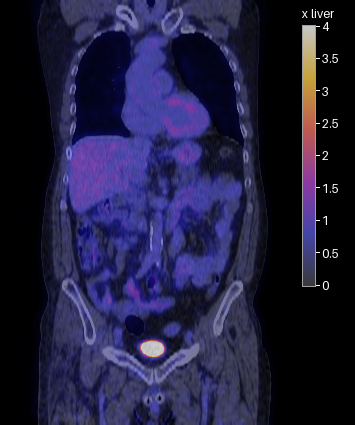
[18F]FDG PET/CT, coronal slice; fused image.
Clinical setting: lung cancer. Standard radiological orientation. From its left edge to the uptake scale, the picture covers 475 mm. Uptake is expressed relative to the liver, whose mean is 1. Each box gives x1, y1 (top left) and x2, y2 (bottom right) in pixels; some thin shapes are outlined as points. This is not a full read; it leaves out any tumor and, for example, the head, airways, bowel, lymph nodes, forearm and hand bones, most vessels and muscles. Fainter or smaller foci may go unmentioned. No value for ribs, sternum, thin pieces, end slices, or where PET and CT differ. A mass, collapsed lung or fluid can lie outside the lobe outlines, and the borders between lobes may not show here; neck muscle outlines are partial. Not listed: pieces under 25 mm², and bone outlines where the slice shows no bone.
The plane lies in the middle of the trunk.
| Structure | Location | Uptake |
|---|---|---|
| urinary bladder | x1=138 y1=341 x2=165 y2=358 | peak above 4 times the liver's mean, the top of the scale |
| liver | x1=69 y1=137 x2=149 y2=211 | mean uptake on this slice 1.0 times the whole liver's mean |
| right middle lobe | x1=73 y1=97 x2=128 y2=140 | mean uptake 0.3 times the liver's |
| left upper lobe | x1=173 y1=34 x2=242 y2=140 | mean uptake 0.2 times the liver's |
| right upper lobe | x1=75 y1=31 x2=128 y2=102 | mean uptake 0.3 times the liver's |
| pancreas | x1=176 y1=166 x2=198 y2=186 and x1=132 y1=197 x2=145 y2=211 | mean uptake 0.5 times the liver's |
| stomach | x1=169 y1=141 x2=202 y2=168 | mean uptake 1.1 times the liver's |
| left thyroid lobe | x1=150 y1=0 x2=165 y2=21 | - |
| right thyroid lobe | x1=140 y1=6 x2=149 y2=21 | - |
| myocardium | outline 178,91 194,94 209,112 210,124 199,136 167,136 160,127 158,119 161,119 172,131 178,131 179,134 188,134 189,131 197,131 203,124 203,112 191,99 177,99 176,102 166,102 166,97 169,94 177,94 | mean uptake 0.9 times the liver's |
| right atrium | x1=120 y1=97 x2=158 y2=136 | mean uptake 0.8 times the liver's |
| left ventricle | x1=157 y1=100 x2=203 y2=133 | mean uptake 0.9 times the liver's |
| aorta | x1=126 y1=47 x2=164 y2=111 and x1=150 y1=206 x2=162 y2=255 | mean uptake 0.8 times the liver's |
| left common iliac artery | x1=156 y1=259 x2=160 y2=268 | - |
| left external iliac or femoral artery | x1=188 y1=331 x2=191 y2=336 | - |
| right common iliac artery | x1=135 y1=256 x2=154 y2=277 | - |
| right external iliac artery | x1=113 y1=328 x2=115 y2=333 | - |
| left external iliac or femoral vein | x1=184 y1=334 x2=191 y2=346 | - |
| right external iliac or femoral vein | x1=113 y1=328 x2=121 y2=343 | - |
| inferior vena cava | x1=135 y1=134 x2=151 y2=146 | - |
| portal and splenic vein | x1=133 y1=172 x2=146 y2=180 and x1=172 y1=175 x2=178 y2=183 | - |
| pulmonary artery | x1=153 y1=72 x2=171 y2=93 | mean uptake 0.8 times the liver's |
| left gluteus medius | x1=240 y1=316 x2=248 y2=333 | - |
| right gluteus medius | x1=53 y1=306 x2=68 y2=346 | mean uptake 0.3 times the liver's |
| left gluteus minimus | x1=226 y1=303 x2=240 y2=336 | mean uptake 0.2 times the liver's |
| right gluteus minimus | x1=67 y1=297 x2=81 y2=343 | mean uptake 0.4 times the liver's |
| left iliopsoas | x1=195 y1=294 x2=223 y2=374 | mean uptake 0.3 times the liver's |
| right iliopsoas | outline 84,300 106,322 111,334 110,343 98,343 97,331 and x1=80 y1=362 x2=97 y2=386 | mean uptake 0.4 times the liver's |
| left pubic bone | outline 194,344 198,344 196,355 192,355 188,361 183,361 182,365 176,365 165,375 163,380 156,383 154,369 163,366 164,362 167,362 174,353 178,353 179,350 189,350 | mean uptake 0.5 times the liver's |
| left ilium | outline 233,281 240,281 242,290 229,303 221,330 219,333 214,333 217,312 | mean uptake 0.3 times the liver's |
| right ilium | outline 66,278 71,278 77,287 79,296 90,316 95,334 93,343 86,343 78,306 62,290 63,281 | mean uptake 0.5 times the liver's |
| right acetabulum and pubic bone | outline 105,347 113,347 114,350 128,353 129,356 133,356 136,362 140,362 141,366 150,369 152,372 151,383 143,380 138,372 133,371 132,368 125,368 124,365 118,365 117,361 106,358 105,353 102,352 | mean uptake 0.5 times the liver's |
| left clavicle | x1=162 y1=9 x2=182 y2=33 | mean uptake 0.4 times the liver's |
| right clavicle | x1=116 y1=6 x2=137 y2=27 | mean uptake 0.4 times the liver's |
| right ribs | x1=112 y1=25 x2=116 y2=27 and x1=94 y1=31 x2=98 y2=36 and x1=78 y1=50 x2=85 y2=55 and x1=72 y1=66 x2=77 y2=74 and x1=69 y1=84 x2=75 y2=93 and x1=70 y1=106 x2=75 y2=115 and x1=69 y1=125 x2=74 y2=133 and x1=66 y1=147 x2=71 y2=158 and x1=63 y1=175 x2=67 y2=183 | - |
| left ribs | x1=205 y1=34 x2=210 y2=40 and x1=220 y1=47 x2=227 y2=52 and x1=229 y1=62 x2=235 y2=71 and x1=234 y1=81 x2=239 y2=90 and x1=237 y1=103 x2=243 y2=115 and x1=240 y1=125 x2=246 y2=136 and x1=244 y1=150 x2=247 y2=161 and x1=245 y1=178 x2=250 y2=186 | - |